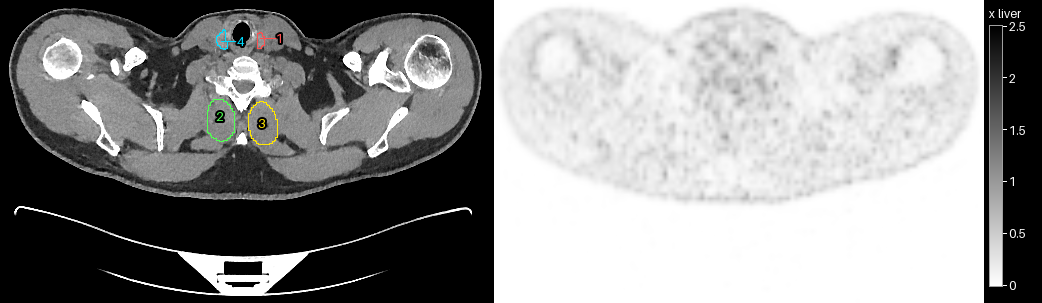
FDG PET/CT, axial view; CT on the left, PET in inverted gray scale on the right.
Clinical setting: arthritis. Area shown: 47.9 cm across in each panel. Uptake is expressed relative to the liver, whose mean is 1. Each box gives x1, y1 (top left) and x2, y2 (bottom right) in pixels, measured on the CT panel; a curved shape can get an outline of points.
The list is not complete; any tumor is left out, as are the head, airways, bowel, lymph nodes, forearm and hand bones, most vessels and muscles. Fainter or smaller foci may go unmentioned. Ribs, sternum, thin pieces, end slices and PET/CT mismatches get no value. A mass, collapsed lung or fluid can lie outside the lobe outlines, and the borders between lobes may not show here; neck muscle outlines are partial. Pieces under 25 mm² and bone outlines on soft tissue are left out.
The slice passes through the lower neck.
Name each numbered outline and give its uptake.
1: left thyroid lobe
2: right deep back muscles (part), mean uptake 0.3 times the liver's
3: left deep back muscles (part), mean uptake 0.3 times the liver's
4: right thyroid lobe
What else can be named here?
Left clavicle: x1=343 y1=50 x2=361 y2=69
Right clavicle: x1=123 y1=46 x2=145 y2=69; mean uptake 0.2 times the liver's
Left humerus: x1=405 y1=33 x2=453 y2=89; mean uptake 0.1 times the liver's
Right humerus: x1=40 y1=30 x2=84 y2=82; mean uptake 0.1 times the liver's
Left scapula: x1=368 y1=44 x2=413 y2=92 and outline 397,107 405,107 407,114 385,135 387,149 371,160 368,152 385,132 and outline 355,104 357,104 356,108 331,130 326,145 326,116 341,112; mean uptake 0.3 times the liver's
Right scapula: x1=82 y1=50 x2=122 y2=83 and outline 83,101 90,101 98,107 107,132 121,150 119,157 113,157 100,148 97,142 102,135 102,127 83,109 and outline 142,106 153,110 158,115 162,130 161,149 159,151 154,141 154,130 156,129 154,128 154,121; mean uptake 0.3 times the liver's
Vertebrae (parts of three levels): x1=234 y1=56 x2=256 y2=65 and x1=203 y1=67 x2=281 y2=108 and x1=237 y1=130 x2=247 y2=145; mean uptake 0.4 times the liver's